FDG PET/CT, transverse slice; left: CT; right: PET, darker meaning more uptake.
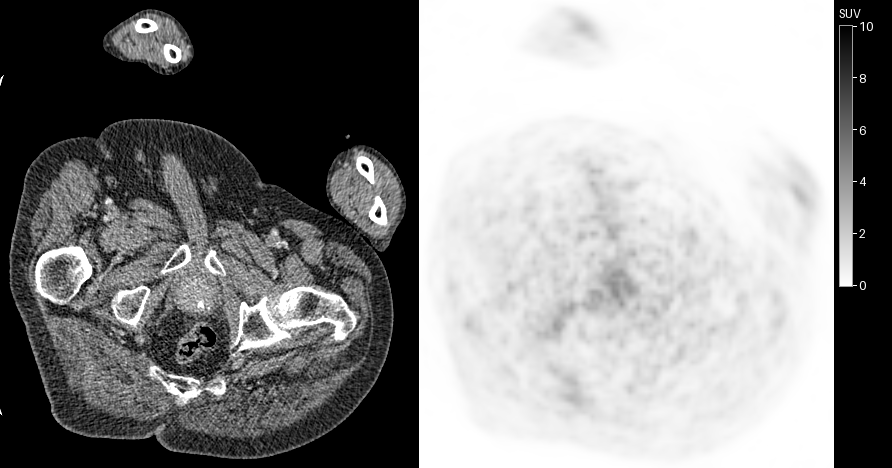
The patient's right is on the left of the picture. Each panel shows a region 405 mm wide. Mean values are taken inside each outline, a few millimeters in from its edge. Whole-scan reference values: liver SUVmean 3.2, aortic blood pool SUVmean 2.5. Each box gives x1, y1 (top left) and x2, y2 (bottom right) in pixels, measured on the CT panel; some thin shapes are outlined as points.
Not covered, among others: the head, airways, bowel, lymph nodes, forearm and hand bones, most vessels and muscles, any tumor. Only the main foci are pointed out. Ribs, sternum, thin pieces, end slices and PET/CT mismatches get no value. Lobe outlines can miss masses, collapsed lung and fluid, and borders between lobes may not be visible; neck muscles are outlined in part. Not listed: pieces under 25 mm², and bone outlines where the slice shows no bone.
Pelvic level.
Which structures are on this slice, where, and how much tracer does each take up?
| Structure | Location | Uptake |
|---|---|---|
| left gluteus maximus | x1=188 y1=362 x2=342 y2=435 | SUVmean about 0.7 |
| right gluteus maximus | x1=48 y1=318 x2=153 y2=415 | SUVmean about 1.0 |
| left gluteus medius | x1=325 y1=347 x2=336 y2=357 | - |
| left iliopsoas | x1=286 y1=256 x2=311 y2=280 | SUVmean about 1.2 |
| left hip bone | x1=234 y1=299 x2=288 y2=350 and x1=205 y1=250 x2=225 y2=277 | SUVmean about 1.3 |
| right hip bone | x1=111 y1=285 x2=150 y2=326 and x1=160 y1=245 x2=190 y2=273 | SUVmean about 1.6 |
| sacrum | x1=151 y1=367 x2=224 y2=403 | SUVmean about 0.8 |
| left femur | x1=265 y1=286 x2=357 y2=340 | SUVmean about 0.9 |
| right femur | x1=35 y1=245 x2=91 y2=302 | SUVmean about 0.8 |